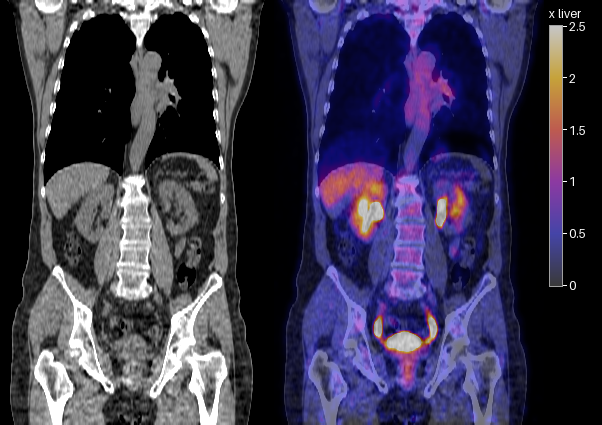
[18F]FDG PET/CT, coronal reformat; left: CT; right: fused PET/CT.
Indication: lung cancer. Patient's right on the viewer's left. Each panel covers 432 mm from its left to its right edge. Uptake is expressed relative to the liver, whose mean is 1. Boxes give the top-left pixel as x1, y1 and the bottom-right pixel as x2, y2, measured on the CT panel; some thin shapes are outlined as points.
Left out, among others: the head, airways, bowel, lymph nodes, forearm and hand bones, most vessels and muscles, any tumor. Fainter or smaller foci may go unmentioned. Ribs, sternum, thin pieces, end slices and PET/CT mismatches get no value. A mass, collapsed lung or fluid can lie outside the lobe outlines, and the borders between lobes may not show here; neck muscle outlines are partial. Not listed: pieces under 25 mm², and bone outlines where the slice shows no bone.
The plane lies in the middle of the trunk.
On this slice:
- Left adrenal gland: x1=155 y1=172 x2=161 y2=177
- Urinary bladder: x1=116 y1=337 x2=143 y2=349; peak above 2.5 times the liver's mean, the top of the scale
- Left kidney: x1=159 y1=181 x2=197 y2=233
- Right kidney: x1=75 y1=184 x2=114 y2=243; mean uptake 2.0 times the liver's
- Liver: x1=46 y1=162 x2=108 y2=218; mean uptake on this slice 1.2 times the whole liver's mean
- Left lower lobe: x1=146 y1=87 x2=219 y2=165; mean uptake 0.2 times the liver's
- Right lower lobe: x1=44 y1=72 x2=134 y2=183; mean uptake 0.4 times the liver's
- Left upper lobe: x1=146 y1=12 x2=212 y2=96; mean uptake 0.3 times the liver's
- Right upper lobe: x1=61 y1=12 x2=134 y2=83; mean uptake 0.3 times the liver's
- Spleen: outline 166,153 193,153 194,156 202,156 215,169 216,180 210,180 209,177 206,177 206,172 200,168 195,158 187,158 186,155 170,155 169,158 162,158
- Aorta: x1=130 y1=53 x2=161 y2=171; mean uptake 0.7 times the liver's
- Left iliac vein: x1=154 y1=294 x2=159 y2=305
- Portal and splenic vein: x1=181 y1=172 x2=187 y2=177
- Left gluteus medius: x1=207 y1=287 x2=229 y2=346; mean uptake 0.3 times the liver's
- Right gluteus medius: x1=30 y1=275 x2=61 y2=355; mean uptake 0.4 times the liver's
- Left gluteus minimus: x1=194 y1=303 x2=208 y2=349; mean uptake 0.3 times the liver's
- Right gluteus minimus: x1=53 y1=297 x2=72 y2=349
- Left psoas: x1=151 y1=206 x2=171 y2=290; mean uptake 0.3 times the liver's
- Left iliopsoas: outline 201,284 205,284 205,286 200,296 190,302 186,308 182,308 181,311 175,311 173,315 170,308 173,300 176,300 181,294 189,294 190,297 194,297; mean uptake 0.3 times the liver's
- Right psoas: x1=95 y1=206 x2=119 y2=280; mean uptake 0.4 times the liver's
- Right iliopsoas: x1=66 y1=275 x2=94 y2=305; mean uptake 0.4 times the liver's
- Left ilium, acetabulum and ischium: outline 214,272 221,278 221,283 197,309 192,325 193,346 188,346 187,349 180,353 180,358 182,359 180,368 163,384 160,393 157,393 156,396 150,396 152,381 156,381 162,371 173,316 176,315 176,312 180,312 181,309 191,306 201,296 203,291 206,290 210,275 213,275; mean uptake 0.4 times the liver's
- Right ilium, acetabulum and ischium: outline 55,266 59,266 61,269 64,280 75,299 80,300 84,306 90,309 90,336 92,337 101,374 112,384 112,393 107,393 101,381 96,380 92,374 89,374 80,365 79,356 70,346 70,337 75,321 75,309 67,291 64,290 58,278 53,274; mean uptake 0.5 times the liver's
- Sacrum: x1=118 y1=291 x2=145 y2=299
- Left clavicle: x1=184 y1=0 x2=190 y2=5
- Left femur: x1=177 y1=344 x2=226 y2=424; mean uptake 0.2 times the liver's
- Right femur: x1=34 y1=350 x2=72 y2=424 and x1=69 y1=347 x2=79 y2=358; mean uptake 0.3 times the liver's
- Left humerus: x1=210 y1=0 x2=236 y2=11; mean uptake 0.2 times the liver's
- Right humerus: x1=35 y1=0 x2=62 y2=11; mean uptake 0.2 times the liver's
- Left scapula: x1=197 y1=0 x2=201 y2=2
- Vertebrae (parts of 9 levels): x1=117 y1=0 x2=134 y2=8 and x1=139 y1=0 x2=161 y2=15 and x1=131 y1=16 x2=149 y2=30 and x1=134 y1=31 x2=145 y2=43 and x1=126 y1=178 x2=137 y2=180 and x1=122 y1=181 x2=145 y2=202 and x1=121 y1=203 x2=149 y2=221 and x1=121 y1=222 x2=150 y2=243 and x1=118 y1=244 x2=148 y2=268 and x1=117 y1=269 x2=148 y2=290; mean uptake 0.8 times the liver's
- Right ribs: x1=112 y1=0 x2=115 y2=2 and x1=83 y1=9 x2=93 y2=18 and x1=121 y1=12 x2=129 y2=18 and x1=70 y1=22 x2=76 y2=30 and x1=64 y1=37 x2=69 y2=46 and x1=59 y1=59 x2=63 y2=68 and x1=54 y1=81 x2=59 y2=93 and x1=50 y1=103 x2=55 y2=115 and x1=45 y1=125 x2=49 y2=136 and x1=41 y1=150 x2=44 y2=161 and x1=41 y1=187 x2=44 y2=196
- Left ribs: x1=162 y1=0 x2=172 y2=5 and x1=151 y1=16 x2=156 y2=21 and x1=190 y1=16 x2=197 y2=21 and x1=202 y1=28 x2=208 y2=36 and x1=209 y1=47 x2=213 y2=55 and x1=211 y1=69 x2=216 y2=77 and x1=213 y1=91 x2=217 y2=99 and x1=213 y1=109 x2=217 y2=121 and x1=216 y1=131 x2=219 y2=140 and x1=220 y1=156 x2=222 y2=168 and x1=221 y1=194 x2=224 y2=202
On PET there is increased uptake at x1=162 y1=200 x2=172 y2=227 and x1=181 y1=209 x2=183 y2=211, in or next to the left kidney (highest among them: peak above 2.5 times the liver's mean, the top of the scale). Increased uptake in or close to the right kidney lies at x1=83 y1=197 x2=109 y2=233 and x1=99 y1=187 x2=101 y2=190; brightest of these: peak above 2.5 times the liver's mean, the top of the scale.
Further areas of uptake in the abdomen or pelvis: x1=151 y1=316 x2=162 y2=343 and x1=100 y1=319 x2=107 y2=336; highest among them: peak above 2.5 times the liver's mean, the top of the scale.